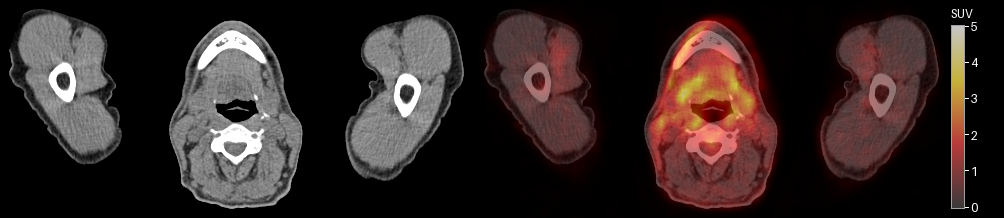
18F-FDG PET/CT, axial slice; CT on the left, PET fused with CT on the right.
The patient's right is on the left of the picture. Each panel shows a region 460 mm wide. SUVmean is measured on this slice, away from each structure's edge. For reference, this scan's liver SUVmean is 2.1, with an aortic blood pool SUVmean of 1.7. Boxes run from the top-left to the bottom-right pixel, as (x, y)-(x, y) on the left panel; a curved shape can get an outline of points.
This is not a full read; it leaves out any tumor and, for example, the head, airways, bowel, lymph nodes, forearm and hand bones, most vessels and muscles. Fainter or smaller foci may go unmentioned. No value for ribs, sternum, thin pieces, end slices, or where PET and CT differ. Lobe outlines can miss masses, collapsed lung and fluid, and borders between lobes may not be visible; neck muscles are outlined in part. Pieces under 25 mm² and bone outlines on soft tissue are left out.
Level of the upper cervical spine.
| Structure | Location | Uptake |
|---|---|---|
| left humerus | (394, 73)-(420, 116) | SUVmean about 0.6 |
| right humerus | (49, 62)-(75, 101) | SUVmean about 0.7 |
| cervical vertebra | (211, 124)-(262, 163) | SUVmean about 1.9 |
A focus of increased uptake lies at the level of the upper neck, right of the midline, in front of the spine, at (202, 75)-(229, 103); peak SUV 4.1 in this picture. A focus of increased uptake lies at the level of the upper neck, over 4 cm in front of the spine, at (252, 71)-(265, 91); peak SUV 3.6 in this picture. A focus of increased uptake lies at the level of the upper neck, right of the midline, next to the spine, at (216, 117)-(225, 127); peak SUV 3.4 in this picture. A focus of increased uptake lies at the level of the upper neck, left of the midline, in front of the spine, at (267, 93)-(276, 106); peak SUV 3.3 in this picture. There is a focus of increased uptake at the level of the upper neck, near the midline, in front of the spine (peak SUV 3.2 in this picture), at (228, 91)-(241, 98). A focus of increased uptake lies at the level of the upper neck, left of the midline, in front of the spine, at (256, 109)-(262, 116); peak SUV 3.0 in this picture.